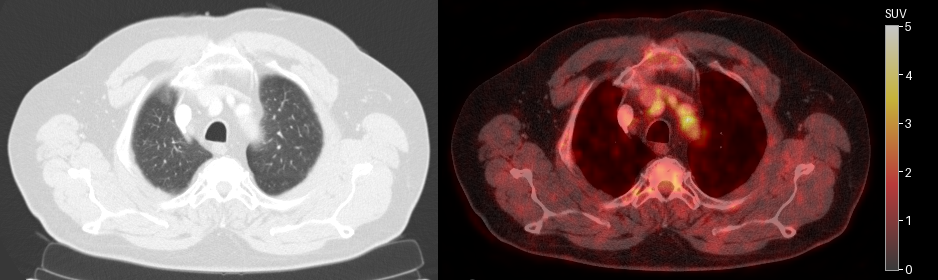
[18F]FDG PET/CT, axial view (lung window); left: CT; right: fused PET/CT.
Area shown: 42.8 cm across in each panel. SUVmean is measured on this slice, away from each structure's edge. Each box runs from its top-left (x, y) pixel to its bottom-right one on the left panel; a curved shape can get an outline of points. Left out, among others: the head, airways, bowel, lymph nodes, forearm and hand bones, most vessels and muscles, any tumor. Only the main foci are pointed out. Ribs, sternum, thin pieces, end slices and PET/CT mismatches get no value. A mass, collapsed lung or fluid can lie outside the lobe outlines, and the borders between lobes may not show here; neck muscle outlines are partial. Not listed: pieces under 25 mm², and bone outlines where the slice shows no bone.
The slice passes through the chest.
[{"structure": "lower lobe of the left lung", "location": "(256, 177) to (304, 196)"}, {"structure": "upper lobe of the left lung", "location": "(247, 75) to (323, 179)", "uptake": "mean SUV 0.7"}, {"structure": "upper lobe of the right lung", "location": "(131, 86) to (210, 194)", "uptake": "mean SUV 0.7"}, {"structure": "left paraspinal muscles", "location": "(227, 201) to (255, 225)", "uptake": "mean SUV 1.3"}, {"structure": "right paraspinal muscles", "location": "(188, 200) to (218, 226)", "uptake": "mean SUV 1.0"}, {"structure": "left scapula", "location": "outline (366, 163) (371, 165) (370, 170) (354, 180) (354, 189) (350, 199) (336, 215) (336, 220) (342, 226) (352, 230) (350, 235) (342, 236) (329, 222) (308, 222) (304, 223) (302, 227) (278, 231) (273, 235) (270, 233) (272, 227) (280, 228) (286, 225) (298, 225) (312, 219) (329, 218) (352, 190) (354, 167)"}, {"structure": "right scapula", "location": "outline (72, 168) (89, 172) (94, 196) (108, 211) (118, 213) (134, 209) (166, 222) (167, 227) (137, 212) (125, 212) (105, 217) (96, 232) (86, 231) (84, 225) (95, 221) (100, 210) (89, 196) (87, 183) (70, 175)"}, {"structure": "sternum", "location": "(189, 45) to (250, 85)"}, {"structure": "vertebrae (parts of two levels)", "location": "(204, 158) to (243, 179) and outline (228, 177) (240, 180) (238, 185) (252, 197) (253, 208) (248, 208) (238, 197) (227, 199) (233, 186) (226, 179) (217, 180) (213, 186) (224, 200) (207, 197) (198, 205) (191, 205) (194, 195) (207, 186) (210, 178)", "uptake": "mean SUV 1.9"}, {"structure": "right ribs", "location": "outline (140, 95) (130, 126) (127, 166) (125, 166) (119, 159) (117, 146) (131, 109) and outline (202, 174) (204, 177) (202, 184) (186, 203) (164, 206) (164, 203) (169, 203) (189, 190)"}, {"structure": "left ribs", "location": "(271, 61) to (309, 92) and outline (244, 173) (250, 183) (265, 197) (287, 203) (303, 199) (286, 208) (264, 206) (243, 185)"}]